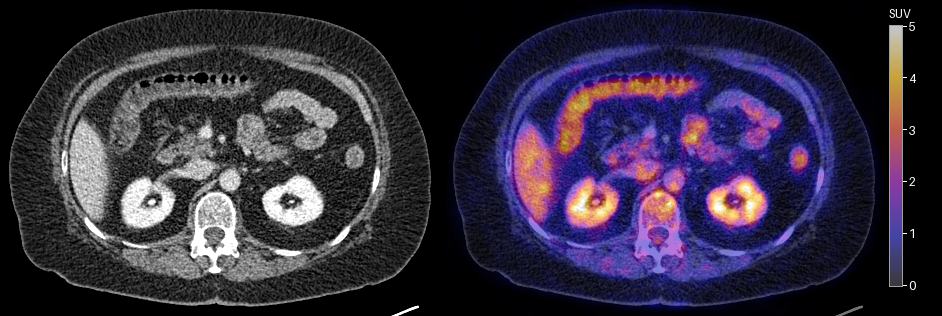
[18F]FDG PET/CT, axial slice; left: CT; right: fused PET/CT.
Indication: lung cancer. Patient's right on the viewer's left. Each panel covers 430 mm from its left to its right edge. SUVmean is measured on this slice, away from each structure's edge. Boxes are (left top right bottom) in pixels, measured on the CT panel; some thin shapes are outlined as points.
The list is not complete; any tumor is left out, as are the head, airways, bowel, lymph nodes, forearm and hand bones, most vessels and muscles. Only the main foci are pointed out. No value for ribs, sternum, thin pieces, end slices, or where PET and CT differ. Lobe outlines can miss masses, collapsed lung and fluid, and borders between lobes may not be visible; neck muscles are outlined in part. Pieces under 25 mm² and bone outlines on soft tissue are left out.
Abdominal level.
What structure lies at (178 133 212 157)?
Pancreas, SUVmean 1.8.
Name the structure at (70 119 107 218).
Liver, SUVmean 2.9.
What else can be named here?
Aorta: (219 170 240 190); SUVmean 2.3
Left deep back muscles: (224 247 290 280); SUVmean 1.1
Left kidney: (262 175 323 226); SUVmean 3.7
Vertebrae (parts of two levels): (190 193 238 257) and (201 247 227 272); SUVmean 2.7
Right ribs: (62 150 67 170) and (85 218 103 237) and (122 241 144 247)
Right kidney: (121 178 173 227); SUVmean 3.6
Left ribs: (373 167 378 190) and (331 225 349 244) and (278 250 301 254)
Inferior vena cava: (185 158 212 178); SUVmean 2.5
Right deep back muscles: (130 248 206 277); SUVmean 1.2
Increased uptake in or close to the left kidney lies at (270 200 277 210), (299 186 305 191) and (304 202 308 210); highest among them: peak above SUV 5, the top of the scale. Increased uptake in or close to the right kidney lies at (129 196 140 210); peak above SUV 5, the top of the scale.